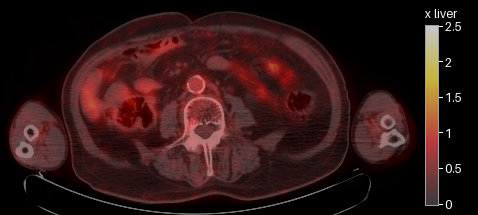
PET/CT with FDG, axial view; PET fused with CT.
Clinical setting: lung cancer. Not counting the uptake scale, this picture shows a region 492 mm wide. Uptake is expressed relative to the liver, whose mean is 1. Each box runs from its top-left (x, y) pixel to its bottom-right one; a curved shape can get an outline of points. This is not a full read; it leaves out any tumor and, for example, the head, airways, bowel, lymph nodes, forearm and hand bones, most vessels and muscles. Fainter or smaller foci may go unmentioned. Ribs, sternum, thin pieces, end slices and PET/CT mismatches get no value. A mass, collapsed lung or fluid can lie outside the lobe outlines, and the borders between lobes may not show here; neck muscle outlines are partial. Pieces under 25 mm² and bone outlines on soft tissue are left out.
Abdominal level.
[{"structure": "aorta", "location": "(187, 75) to (204, 92)", "uptake": "mean uptake 0.8 times the liver's"}, {"structure": "left deep back muscles", "location": "(215, 142) to (257, 180)", "uptake": "mean uptake 0.3 times the liver's"}, {"structure": "right deep back muscles", "location": "(157, 151) to (204, 183)", "uptake": "mean uptake 0.3 times the liver's"}, {"structure": "left psoas", "location": "(230, 98) to (251, 128)", "uptake": "mean uptake 0.2 times the liver's"}, {"structure": "right psoas", "location": "(161, 104) to (177, 136)", "uptake": "mean uptake 0.3 times the liver's"}, {"structure": "vertebra", "location": "outline (198, 97) (214, 99) (223, 113) (225, 135) (210, 147) (211, 175) (207, 174) (208, 167) (201, 143) (196, 143) (190, 150) (183, 144) (164, 150) (184, 133) (184, 109) (189, 101)", "uptake": "mean uptake 0.5 times the liver's"}]